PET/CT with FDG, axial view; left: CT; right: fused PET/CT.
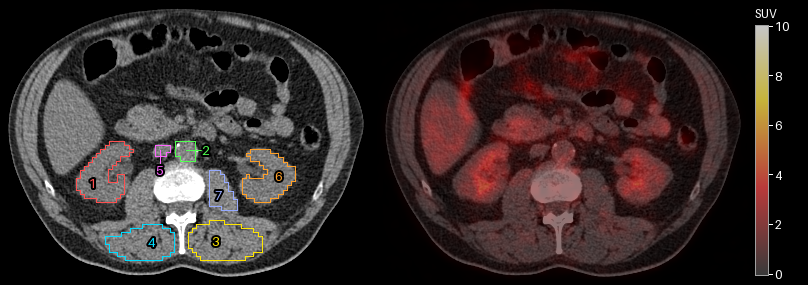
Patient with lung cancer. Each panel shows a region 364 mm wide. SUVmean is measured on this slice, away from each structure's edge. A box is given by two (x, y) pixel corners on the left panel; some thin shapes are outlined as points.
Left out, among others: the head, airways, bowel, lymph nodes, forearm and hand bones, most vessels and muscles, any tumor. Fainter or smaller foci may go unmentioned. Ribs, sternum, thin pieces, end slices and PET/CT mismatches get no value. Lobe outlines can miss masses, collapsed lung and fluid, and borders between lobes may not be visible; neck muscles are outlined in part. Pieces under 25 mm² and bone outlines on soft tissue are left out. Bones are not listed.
Abdomen.
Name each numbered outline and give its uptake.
1: right kidney, SUVmean 2.4, above the liver
2: aorta, SUVmean 1.4, below the liver
3: left deep back muscles, SUVmean 0.6
4: right deep back muscles, SUVmean 0.7
5: inferior vena cava
6: left kidney, SUVmean 2.1, above the liver
7: left psoas, SUVmean 0.7
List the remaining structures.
Liver: (42, 78)-(104, 173); SUVmean 1.8
Pancreas: (125, 103)-(179, 140); SUVmean 1.7, similar to the liver
Right psoas: (125, 170)-(154, 215); SUVmean 0.9
Increased uptake in or close to the right kidney lies at (102, 184)-(111, 190); peak SUV 4.3 in this picture.